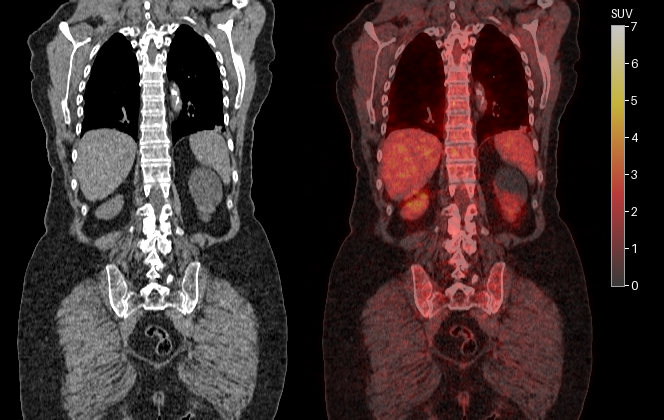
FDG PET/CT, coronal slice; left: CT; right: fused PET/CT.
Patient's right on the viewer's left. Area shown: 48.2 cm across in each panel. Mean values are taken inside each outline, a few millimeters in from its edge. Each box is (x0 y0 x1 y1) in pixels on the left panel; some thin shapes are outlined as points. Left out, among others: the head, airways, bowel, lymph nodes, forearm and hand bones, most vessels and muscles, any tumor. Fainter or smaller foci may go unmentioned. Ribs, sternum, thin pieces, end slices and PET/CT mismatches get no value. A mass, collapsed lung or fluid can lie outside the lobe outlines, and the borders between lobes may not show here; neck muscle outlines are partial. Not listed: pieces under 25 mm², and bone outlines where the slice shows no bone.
The plane lies in the back part of the trunk.
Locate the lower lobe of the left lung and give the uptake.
At (166 41 224 143); mean SUV 0.7.
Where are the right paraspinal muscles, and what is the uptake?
At (114 234 142 284) and (127 2 144 31); mean SUV 0.7.
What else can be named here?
Spleen: (189 131 230 183); mean SUV 2.2
Right ribs: (119 28 130 35) and (131 39 137 46) and (90 45 99 59) and (136 49 141 61) and (84 66 89 76) and (139 66 141 74) and (79 82 83 91) and (77 96 81 104) and (78 107 81 117) and (76 124 80 134) and (72 150 76 160) and (71 178 75 188) and (82 206 85 213)
Liver: (75 129 135 200); mean SUV 2.4
Right scapula: outline 60,22 66,22 67,24 67,29 70,34 70,36 72,37 74,41 83,41 84,39 88,39 88,40 87,40 86,42 84,42 83,44 81,44 80,46 78,46 77,48 75,49 75,50 72,54 72,59 71,60 71,63 70,64 70,72 69,73 69,80 68,81 68,85 67,86 67,95 66,96 66,106 67,107 67,110 68,111 68,113 69,114 69,121 68,123 67,123 67,122 65,121 64,114 62,110 62,99 64,98 65,96 65,94 67,91 67,79 68,78 69,67 70,66 70,58 71,57 71,52 73,50 73,45 71,41 69,40 68,38 66,38 66,37 64,35 63,35 63,32 61,31 60,29; mean SUV 1.1
Left gluteus medius: (200 266 211 286)
Left kidney: (190 169 218 220)
Left psoas muscle: (173 189 179 211)
Upper lobe of the left lung: outline 180,26 188,26 197,36 204,39 205,44 214,56 215,65 203,55 192,50 184,40 173,40 176,36 176,30; mean SUV 0.6
Sacrum: (124 281 185 318); mean SUV 1.6
Left scapula: outline 228,19 232,19 230,28 232,48 240,56 244,73 243,93 237,108 235,101 238,93 238,77 231,55 230,43 227,34 215,25 215,22 223,24 and (233 0 246 8); mean SUV 1.0
Lower lobe of the right lung: (82 66 138 140); mean SUV 0.8
Left ribs: (184 17 193 21) and (169 24 177 33) and (205 36 214 46) and (164 37 169 46) and (162 49 166 61) and (216 52 222 63) and (220 66 224 76) and (163 66 164 72) and (223 81 227 89) and (223 96 227 106) and (223 114 227 125) and (228 139 232 149) and (233 171 237 181) and (227 201 231 207)
Right kidney: (95 195 123 218); mean SUV 2.8
Aorta: (171 88 181 113)
Left paraspinal muscles: (168 238 191 269) and (151 0 167 25); mean SUV 0.8
Right gluteus maximus: (61 279 131 419); mean SUV 0.7
Vertebrae (parts of 18 levels): (145 2 148 8) and (145 13 149 20) and (147 21 153 31) and (140 24 168 40) and (131 28 139 36) and (154 39 161 48) and (139 41 147 51) and (143 52 151 68) and (153 54 163 68) and (141 67 163 83) and (142 84 163 96) and (141 99 164 111) and (140 112 165 126) and (140 127 168 143) and (140 144 170 160) and (141 163 169 181) and (143 184 149 194) and (161 184 168 196) and (136 202 155 233) and (159 204 171 230) and (143 217 170 254) and (176 227 182 233) and (137 240 142 248) and (167 242 170 252) and (143 249 163 267) and (147 266 158 278) and (167 276 170 280); mean SUV 2.2
Upper lobe of the right lung: (88 34 135 81); mean SUV 0.6
Right gluteus medius: (96 270 105 295)
Right iliac bone: (106 264 126 316); mean SUV 1.9
Left iliac bone: (181 261 199 312); mean SUV 1.9
Left gluteus maximus: (180 279 254 413); mean SUV 0.7